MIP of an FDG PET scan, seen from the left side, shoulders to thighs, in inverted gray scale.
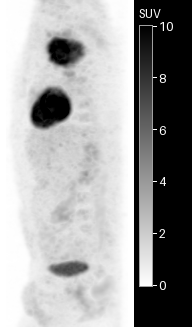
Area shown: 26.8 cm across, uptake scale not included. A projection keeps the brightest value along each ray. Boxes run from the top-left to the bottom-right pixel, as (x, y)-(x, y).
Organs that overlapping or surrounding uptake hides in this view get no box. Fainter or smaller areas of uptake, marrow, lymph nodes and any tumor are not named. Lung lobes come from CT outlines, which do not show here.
The heart is at (26, 73)-(76, 132), peak above SUV 10, the top of the scale. Urinary bladder (44, 256)-(88, 281): peak SUV 7.3 in this picture. The kidney region is at (65, 134)-(105, 192), peak SUV 4.1 in this picture.
An area of increased uptake lies at the level of the chest, covering (43, 28)-(87, 78); peak above SUV 10, the top of the scale.